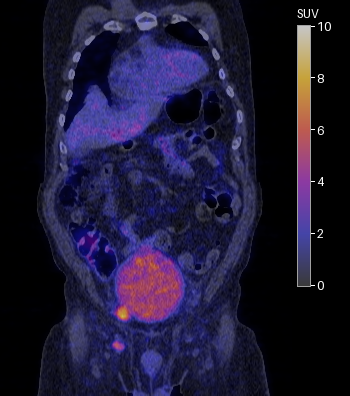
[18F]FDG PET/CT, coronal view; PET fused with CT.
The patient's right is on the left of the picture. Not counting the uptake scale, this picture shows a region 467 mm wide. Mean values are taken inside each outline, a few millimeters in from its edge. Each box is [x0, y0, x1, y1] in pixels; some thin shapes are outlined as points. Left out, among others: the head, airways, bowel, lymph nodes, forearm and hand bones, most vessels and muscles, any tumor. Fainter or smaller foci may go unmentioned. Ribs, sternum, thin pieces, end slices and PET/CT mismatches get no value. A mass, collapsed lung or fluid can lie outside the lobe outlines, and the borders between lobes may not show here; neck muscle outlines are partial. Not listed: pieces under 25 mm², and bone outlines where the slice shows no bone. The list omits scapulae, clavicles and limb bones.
The plane lies in the front part of the trunk.
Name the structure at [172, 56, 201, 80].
Left ventricle, SUVmean about 2.1, similar to the liver.
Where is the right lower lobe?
At [64, 111, 76, 128].
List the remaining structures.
Right ventricle: [127, 38, 179, 100]; SUVmean about 1.9, similar to the liver
Right upper lobe: [79, 32, 118, 61]; SUVmean about 0.5, well below the liver
Right middle lobe: [67, 56, 109, 113]; SUVmean about 0.5, well below the liver
Left upper lobe: [166, 23, 207, 46]; SUVmean about 0.2, well below the liver
Sternum: [136, 11, 156, 29]
Stomach: [164, 90, 203, 123] and [120, 139, 135, 149]; SUVmean about 0.3, well below the liver
Left ribs: [173, 15, 186, 22] and [199, 30, 208, 40] and [213, 49, 218, 59] and [219, 69, 224, 78] and [227, 86, 232, 97] and [237, 111, 242, 121] and [232, 137, 240, 147]
Right ribs: [103, 21, 114, 29] and [84, 36, 93, 44] and [72, 53, 79, 61] and [68, 69, 73, 78] and [66, 90, 71, 100] and [59, 114, 64, 125] and [59, 141, 65, 151]
Liver: [67, 86, 165, 153]; SUVmean about 2.1
Myocardium: [161, 49, 207, 85]; SUVmean about 2.3, similar to the liver
Right atrium: [111, 58, 130, 98]; SUVmean about 1.6, below the liver
Gallbladder: [70, 148, 90, 157]; SUVmean about 1.5, below the liver
There is also increased uptake at [115, 251, 180, 320] and [113, 342, 121, 348] (highest among them: peak SUV 8.4 in this picture).